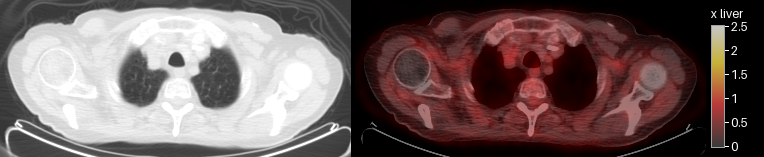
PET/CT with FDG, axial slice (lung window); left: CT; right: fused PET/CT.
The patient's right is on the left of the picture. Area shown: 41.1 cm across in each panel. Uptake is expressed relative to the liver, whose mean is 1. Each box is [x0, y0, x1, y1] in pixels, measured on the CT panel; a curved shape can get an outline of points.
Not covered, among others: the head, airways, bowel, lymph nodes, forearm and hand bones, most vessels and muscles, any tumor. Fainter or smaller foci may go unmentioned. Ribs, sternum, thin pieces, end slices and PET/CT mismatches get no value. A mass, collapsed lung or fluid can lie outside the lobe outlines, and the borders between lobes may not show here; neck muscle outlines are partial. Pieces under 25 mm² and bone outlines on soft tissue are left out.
The slice passes through the thoracic inlet.
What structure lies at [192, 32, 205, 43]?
Left clavicle.
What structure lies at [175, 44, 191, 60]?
Left lobe of the thyroid.
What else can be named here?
Right lobe of the thyroid: [164, 46, 175, 56]
Right paraspinal muscles: [147, 110, 171, 130]; about 0.5 x liver
Left rib: [241, 74, 249, 97]
Right clavicle: [153, 34, 164, 42]
Right ribs: [132, 37, 143, 44] and [110, 83, 119, 101]
Left paraspinal muscles: [182, 114, 205, 133]; about 0.4 x liver
Sternum: [155, 16, 201, 35]
Left humerus: [282, 61, 312, 93]; about 0.2 x liver
Right scapula: [59, 79, 96, 97] and [63, 104, 76, 126]; about 0.3 x liver
Right humerus: [38, 49, 75, 90]; about 0.1 x liver
Vertebra: [164, 79, 190, 98] and outline 163,104 176,111 191,105 191,108 181,116 176,135 173,134 173,117 162,106; about 0.7 x liver
Left scapula: outline 281,81 298,94 296,98 287,99 283,103 286,118 280,130 272,134 273,114 269,110 258,111 263,107 264,99 277,90; about 0.3 x liver
Upper lobe of the right lung: [118, 48, 168, 106]; about 0.2 x liver
Upper lobe of the left lung: [191, 47, 240, 108]; about 0.1 x liver